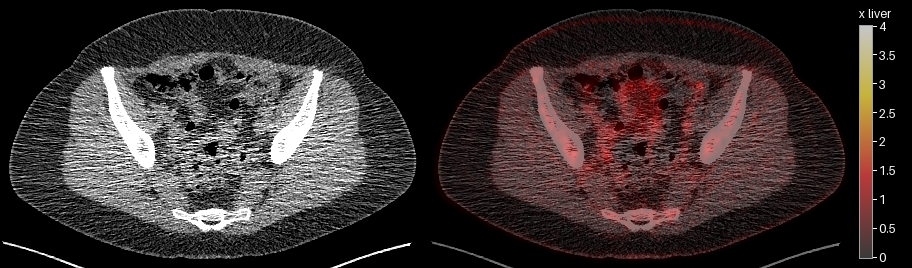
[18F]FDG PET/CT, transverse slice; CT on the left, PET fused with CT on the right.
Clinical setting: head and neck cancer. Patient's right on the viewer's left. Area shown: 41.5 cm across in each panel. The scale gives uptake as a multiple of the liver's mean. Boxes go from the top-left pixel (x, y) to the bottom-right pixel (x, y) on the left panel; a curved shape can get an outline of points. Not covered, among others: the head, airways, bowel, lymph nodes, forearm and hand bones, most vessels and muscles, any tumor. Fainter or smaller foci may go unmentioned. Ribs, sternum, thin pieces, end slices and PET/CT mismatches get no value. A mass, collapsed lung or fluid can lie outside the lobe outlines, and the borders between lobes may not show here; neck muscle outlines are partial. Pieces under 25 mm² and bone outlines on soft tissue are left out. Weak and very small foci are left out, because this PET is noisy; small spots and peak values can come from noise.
Pelvis.
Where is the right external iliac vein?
At (163, 113) to (172, 125).
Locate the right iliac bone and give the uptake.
Outline (103, 66) (112, 66) (113, 80) (124, 110) (153, 143) (153, 170) (146, 170) (139, 164) (111, 118) (108, 92) (100, 71); about 0.7 x liver.
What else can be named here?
Left iliac bone: outline (316, 69) (323, 73) (323, 77) (316, 94) (312, 123) (290, 156) (275, 164) (270, 155) (274, 137) (304, 103) (313, 86) (313, 71); about 0.6 x liver
Left gluteus maximus: outline (354, 147) (363, 151) (363, 169) (346, 189) (288, 213) (267, 226) (256, 227) (251, 223) (254, 211) (271, 194) (291, 182) (327, 170); about 0.3 x liver
Right external iliac artery: (159, 103) to (169, 112)
Sacrum: (172, 208) to (250, 229); about 0.7 x liver
Right gluteus maximus: outline (69, 143) (78, 148) (92, 167) (159, 200) (169, 210) (173, 223) (169, 227) (157, 226) (136, 213) (103, 203) (82, 192) (72, 183) (66, 167) (65, 153); about 0.3 x liver
Left iliopsoas muscle: (260, 73) to (313, 130); about 0.3 x liver
Right iliopsoas muscle: (119, 83) to (162, 132); about 0.3 x liver
Left gluteus minimus: (311, 80) to (336, 141); about 0.4 x liver
Left external iliac vein: (254, 119) to (264, 135)
Left gluteus medius: (296, 85) to (355, 172); about 0.3 x liver
Right gluteus medius: outline (80, 86) (87, 86) (90, 91) (91, 113) (113, 149) (136, 171) (135, 179) (102, 166) (80, 149) (72, 136) (69, 122) (71, 102); about 0.3 x liver
Left external iliac artery: (257, 106) to (262, 113)
Right gluteus minimus: outline (96, 79) (101, 80) (108, 115) (127, 152) (122, 152) (109, 138) (94, 112) (91, 90); about 0.3 x liver